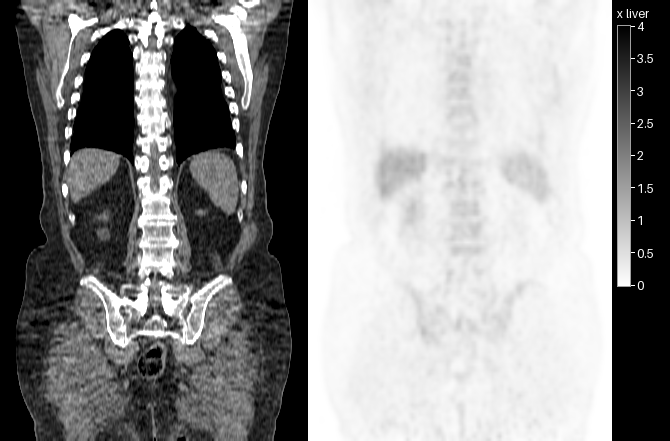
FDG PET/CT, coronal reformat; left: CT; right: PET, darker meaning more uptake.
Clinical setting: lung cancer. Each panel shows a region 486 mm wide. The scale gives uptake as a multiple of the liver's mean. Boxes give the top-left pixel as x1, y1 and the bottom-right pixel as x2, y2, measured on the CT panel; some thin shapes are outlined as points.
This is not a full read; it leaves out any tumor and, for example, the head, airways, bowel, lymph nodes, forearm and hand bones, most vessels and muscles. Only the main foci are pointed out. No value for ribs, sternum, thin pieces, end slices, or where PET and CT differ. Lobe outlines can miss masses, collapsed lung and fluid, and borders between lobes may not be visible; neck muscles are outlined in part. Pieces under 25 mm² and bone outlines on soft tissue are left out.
The plane lies in the back part of the trunk.
Structures:
Right kidney: x1=98 y1=228 x2=107 y2=237 and x1=97 y1=213 x2=107 y2=221
Liver: x1=67 y1=150 x2=118 y2=202; mean uptake on this slice 1.1 times the whole liver's mean
Left lower lobe: x1=171 y1=53 x2=234 y2=162; mean uptake 0.2 times the liver's
Right lower lobe: x1=71 y1=53 x2=133 y2=162; mean uptake 0.2 times the liver's
Left upper lobe: x1=174 y1=28 x2=217 y2=62; mean uptake 0.2 times the liver's
Right upper lobe: x1=88 y1=31 x2=129 y2=65; mean uptake 0.2 times the liver's
Spleen: x1=189 y1=153 x2=238 y2=215; mean uptake 0.6 times the liver's
Left deep back muscles: x1=158 y1=0 x2=175 y2=18; mean uptake 0.3 times the liver's
Right deep back muscles: x1=130 y1=0 x2=148 y2=21; mean uptake 0.3 times the liver's
Left gluteus maximus: x1=177 y1=328 x2=258 y2=440; mean uptake 0.2 times the liver's
Right gluteus maximus: x1=48 y1=322 x2=126 y2=440; mean uptake 0.2 times the liver's
Left gluteus medius: x1=205 y1=288 x2=241 y2=346; mean uptake 0.2 times the liver's
Right gluteus medius: x1=73 y1=288 x2=104 y2=334; mean uptake 0.2 times the liver's
Left psoas: x1=178 y1=219 x2=189 y2=274; mean uptake 0.3 times the liver's
Right psoas: x1=125 y1=206 x2=137 y2=271; mean uptake 0.3 times the liver's
Left ilium: outline 220,275 226,275 227,278 230,278 230,284 225,284 224,287 220,287 219,290 212,294 206,303 200,334 192,343 185,343 185,328 193,306 192,297 201,288 206,288 207,285 210,285 215,278 219,278; mean uptake 0.5 times the liver's
Right ilium: outline 89,275 96,278 99,284 107,288 111,294 115,294 118,297 118,315 123,319 123,346 120,346 119,343 114,343 109,334 103,300 91,287 80,284 81,278 88,278; mean uptake 0.6 times the liver's
Sacrum: x1=119 y1=294 x2=187 y2=343; mean uptake 0.5 times the liver's
Left humerus: x1=238 y1=0 x2=258 y2=12
Left scapula: outline 232,3 237,3 239,8 244,9 246,13 245,21 241,22 240,27 245,34 252,80 249,102 245,108 242,105 245,81 237,62 230,31 224,24 219,24 213,18 213,16 219,16 220,13 227,13; mean uptake 0.3 times the liver's
Right scapula: outline 70,13 75,13 75,15 80,16 81,19 95,19 95,21 93,22 93,24 88,24 87,27 83,27 82,30 78,30 75,34 75,37 73,38 69,50 68,68 61,84 60,93 63,102 62,105 58,105 56,91 59,87 60,78 62,77 65,63 67,62 68,50 72,37 68,21; mean uptake 0.3 times the liver's
Vertebrae (parts of 17 levels): x1=151 y1=0 x2=156 y2=8 and x1=148 y1=13 x2=160 y2=21 and x1=131 y1=19 x2=151 y2=33 and x1=155 y1=19 x2=173 y2=33 and x1=140 y1=34 x2=147 y2=46 and x1=157 y1=34 x2=162 y2=49 and x1=140 y1=53 x2=160 y2=68 and x1=138 y1=69 x2=160 y2=83 and x1=138 y1=84 x2=161 y2=102 and x1=140 y1=100 x2=163 y2=118 and x1=142 y1=119 x2=163 y2=137 and x1=141 y1=138 x2=153 y2=152 and x1=155 y1=138 x2=165 y2=152 and x1=140 y1=156 x2=148 y2=171 and x1=159 y1=156 x2=166 y2=168 and x1=141 y1=175 x2=167 y2=199 and x1=141 y1=197 x2=176 y2=218 and x1=140 y1=222 x2=174 y2=243 and x1=141 y1=244 x2=173 y2=265 and x1=138 y1=263 x2=173 y2=277 and x1=147 y1=278 x2=148 y2=284 and x1=121 y1=285 x2=146 y2=296 and x1=162 y1=285 x2=189 y2=299; mean uptake 0.6 times the liver's
Right ribs: x1=115 y1=19 x2=129 y2=27 and x1=92 y1=28 x2=108 y2=40 and x1=130 y1=34 x2=137 y2=43 and x1=133 y1=47 x2=139 y2=58 and x1=81 y1=53 x2=88 y2=65 and x1=136 y1=63 x2=138 y2=71 and x1=75 y1=78 x2=81 y2=87 and x1=136 y1=84 x2=138 y2=90 and x1=71 y1=94 x2=78 y2=102 and x1=137 y1=100 x2=139 y2=105 and x1=68 y1=109 x2=74 y2=118 and x1=138 y1=116 x2=140 y2=124 and x1=65 y1=128 x2=70 y2=140 and x1=138 y1=138 x2=140 y2=143 and x1=64 y1=150 x2=68 y2=165 and x1=135 y1=156 x2=139 y2=168 and x1=62 y1=185 x2=66 y2=196 and x1=69 y1=213 x2=73 y2=224
Left ribs: x1=174 y1=22 x2=183 y2=27 and x1=205 y1=28 x2=217 y2=40 and x1=166 y1=38 x2=172 y2=43 and x1=160 y1=50 x2=165 y2=62 and x1=218 y1=53 x2=225 y2=62 and x1=160 y1=66 x2=164 y2=74 and x1=223 y1=72 x2=230 y2=80 and x1=160 y1=78 x2=163 y2=90 and x1=226 y1=88 x2=233 y2=96 and x1=163 y1=100 x2=165 y2=105 and x1=230 y1=103 x2=237 y2=115 and x1=164 y1=113 x2=169 y2=124 and x1=233 y1=119 x2=239 y2=130 and x1=166 y1=138 x2=170 y2=143 and x1=237 y1=144 x2=241 y2=155 and x1=168 y1=160 x2=172 y2=165 and x1=242 y1=181 x2=246 y2=193 and x1=169 y1=181 x2=171 y2=187 and x1=238 y1=210 x2=242 y2=221